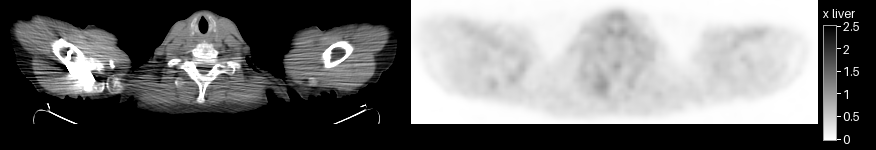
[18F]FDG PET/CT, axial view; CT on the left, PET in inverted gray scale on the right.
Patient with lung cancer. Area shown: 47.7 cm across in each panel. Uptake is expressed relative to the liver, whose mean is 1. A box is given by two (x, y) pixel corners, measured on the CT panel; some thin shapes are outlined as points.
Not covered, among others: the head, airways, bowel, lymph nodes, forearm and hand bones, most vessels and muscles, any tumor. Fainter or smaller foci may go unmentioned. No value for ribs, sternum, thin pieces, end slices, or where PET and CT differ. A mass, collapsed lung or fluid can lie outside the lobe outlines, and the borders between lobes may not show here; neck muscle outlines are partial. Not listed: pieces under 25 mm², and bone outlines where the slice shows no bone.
The slice passes through the thoracic inlet.
| Structure | Location | Uptake |
|---|---|---|
| left deep back muscles | (206, 79)-(225, 100) | mean uptake 0.5 times the liver's |
| right deep back muscles | (178, 77)-(196, 99) | mean uptake 0.8 times the liver's |
| left humerus | (323, 41)-(352, 67) | mean uptake 0.4 times the liver's |
| right humerus | (52, 39)-(101, 85) | mean uptake 0.5 times the liver's |
| vertebrae (parts of three levels) | (192, 43)-(217, 59) and outline (184, 62) (192, 62) (201, 76) (205, 76) (217, 64) (229, 66) (233, 72) (217, 74) (205, 87) (203, 101) (199, 102) (199, 85) (184, 69) (176, 67) (177, 63) and (175, 78)-(181, 84) | mean uptake 0.6 times the liver's |
| right rib | (168, 59)-(179, 65) | - |
| left rib | (228, 62)-(238, 68) | - |